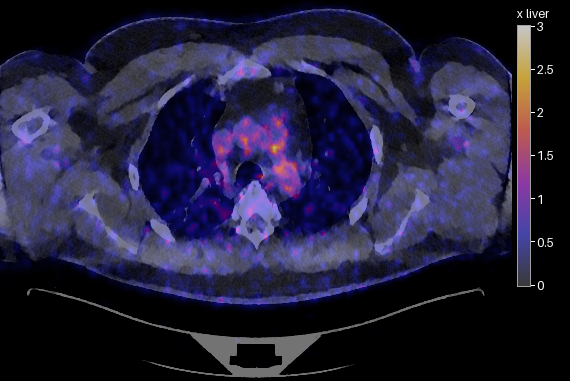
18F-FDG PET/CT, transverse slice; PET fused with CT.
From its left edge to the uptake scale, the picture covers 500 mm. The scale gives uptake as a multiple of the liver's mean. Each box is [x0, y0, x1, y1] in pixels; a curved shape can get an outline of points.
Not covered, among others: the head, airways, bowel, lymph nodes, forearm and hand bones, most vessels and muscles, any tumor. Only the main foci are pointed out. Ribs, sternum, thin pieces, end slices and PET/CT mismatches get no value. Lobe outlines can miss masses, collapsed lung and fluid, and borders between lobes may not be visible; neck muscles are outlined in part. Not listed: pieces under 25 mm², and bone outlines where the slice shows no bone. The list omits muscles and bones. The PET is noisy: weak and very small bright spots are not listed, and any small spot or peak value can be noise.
The slice passes through the chest.
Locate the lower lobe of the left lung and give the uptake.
At [282, 203, 346, 231]; about 0.3 x liver.
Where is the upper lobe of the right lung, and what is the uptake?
At [138, 88, 232, 237]; about 0.4 x liver.
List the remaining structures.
Aorta: [233, 119, 264, 150] and [275, 162, 300, 196]; about 1.1 x liver
Pulmonary artery: [269, 121, 287, 151]
Upper lobe of the left lung: [288, 73, 372, 210]; about 0.3 x liver